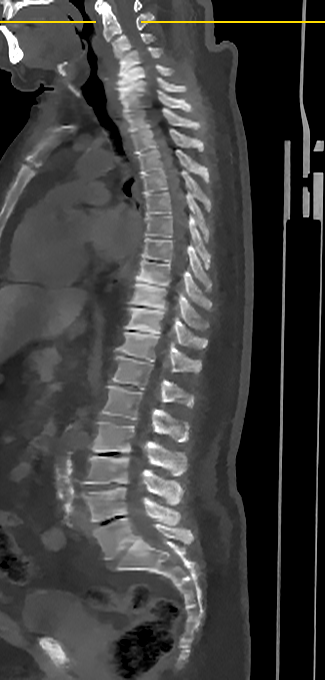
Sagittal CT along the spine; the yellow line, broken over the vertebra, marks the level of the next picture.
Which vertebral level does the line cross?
The line crosses the C2 vertebral body.
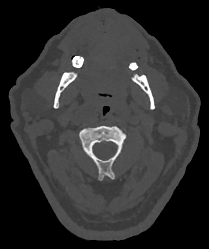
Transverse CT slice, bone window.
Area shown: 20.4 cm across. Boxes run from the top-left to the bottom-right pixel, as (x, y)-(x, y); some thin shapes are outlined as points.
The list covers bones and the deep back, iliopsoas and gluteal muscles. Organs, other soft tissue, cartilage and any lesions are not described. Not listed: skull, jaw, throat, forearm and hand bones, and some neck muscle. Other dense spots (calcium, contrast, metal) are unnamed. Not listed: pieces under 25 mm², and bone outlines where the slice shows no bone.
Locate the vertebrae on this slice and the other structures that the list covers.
C2: (78, 125)-(127, 180).